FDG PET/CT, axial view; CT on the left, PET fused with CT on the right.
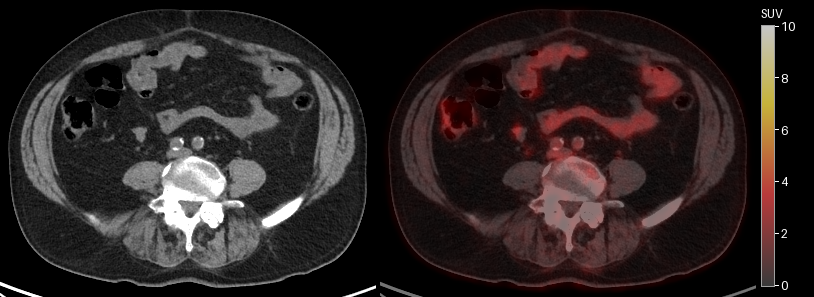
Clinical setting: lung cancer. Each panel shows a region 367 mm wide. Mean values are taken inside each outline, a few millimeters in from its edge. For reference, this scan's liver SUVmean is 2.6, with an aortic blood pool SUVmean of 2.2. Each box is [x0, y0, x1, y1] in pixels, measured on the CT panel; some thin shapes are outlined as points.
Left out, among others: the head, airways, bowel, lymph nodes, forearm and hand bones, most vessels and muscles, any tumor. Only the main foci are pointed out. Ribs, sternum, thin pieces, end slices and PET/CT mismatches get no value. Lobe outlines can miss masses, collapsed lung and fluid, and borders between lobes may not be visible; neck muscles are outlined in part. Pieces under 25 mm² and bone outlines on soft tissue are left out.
Level of the iliac crests.
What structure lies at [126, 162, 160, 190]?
Right psoas, SUVmean 0.5.
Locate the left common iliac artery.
At [192, 137, 203, 149].
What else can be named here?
Right common iliac vein: [167, 150, 177, 157]
Right deep back muscles: [124, 216, 182, 264]; SUVmean 0.7
Right ilium: [88, 215, 97, 223]
Left common iliac vein: [179, 149, 189, 155]
Left psoas: [230, 160, 262, 194]; SUVmean 0.6
Left deep back muscles: [196, 224, 258, 266]; SUVmean 0.8
Vertebrae (parts of two levels): [179, 157, 224, 193] and outline 166,185 204,198 206,202 238,201 242,206 223,205 219,221 210,211 200,211 202,200 179,199 176,202 186,218 199,213 191,231 191,248 187,250 185,232 166,221 163,211 155,211 149,206 163,193 and [201, 212, 216, 227]; SUVmean 1.2
Left ilium: outline 300,196 303,196 302,201 289,216 270,227 262,226 265,218
Right common iliac artery: [170, 137, 183, 150]